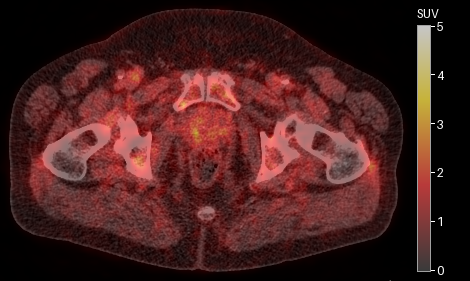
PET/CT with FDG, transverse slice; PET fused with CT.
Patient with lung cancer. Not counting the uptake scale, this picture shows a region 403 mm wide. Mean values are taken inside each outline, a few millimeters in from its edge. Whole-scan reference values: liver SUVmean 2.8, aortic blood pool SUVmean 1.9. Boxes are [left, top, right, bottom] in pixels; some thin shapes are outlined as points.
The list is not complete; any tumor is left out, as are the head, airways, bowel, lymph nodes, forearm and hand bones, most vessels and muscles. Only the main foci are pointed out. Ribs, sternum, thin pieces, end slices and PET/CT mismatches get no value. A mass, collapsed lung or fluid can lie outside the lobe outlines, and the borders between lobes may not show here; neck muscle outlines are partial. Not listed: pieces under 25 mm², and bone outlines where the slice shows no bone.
The slice passes through the pelvis.
[{"structure": "right femoral vein", "location": "[128, 74, 138, 85]"}, {"structure": "left gluteus maximus", "location": "[225, 182, 375, 250]", "uptake": "SUVmean 0.8"}, {"structure": "right gluteus maximus", "location": "[38, 178, 178, 245]", "uptake": "SUVmean 0.8"}, {"structure": "left iliopsoas", "location": "[301, 92, 331, 120]", "uptake": "SUVmean 1.3"}, {"structure": "right iliopsoas", "location": "[79, 88, 111, 116]", "uptake": "SUVmean 1.1"}, {"structure": "left acetabulum and ischium", "location": "[255, 131, 298, 182]", "uptake": "SUVmean 1.5"}, {"structure": "left pubic bone", "location": "[207, 72, 240, 110]", "uptake": "SUVmean 1.8"}, {"structure": "right ischium", "location": "[118, 132, 152, 179]", "uptake": "SUVmean 1.5"}, {"structure": "right pubic bone", "location": "[173, 74, 203, 110]", "uptake": "SUVmean 1.8"}, {"structure": "coccyx or lowest sacrum", "location": "[198, 206, 214, 219]"}, {"structure": "left femur", "location": "[277, 113, 369, 183]", "uptake": "SUVmean 0.7"}, {"structure": "right femur", "location": "[43, 115, 133, 180]", "uptake": "SUVmean 0.8"}]